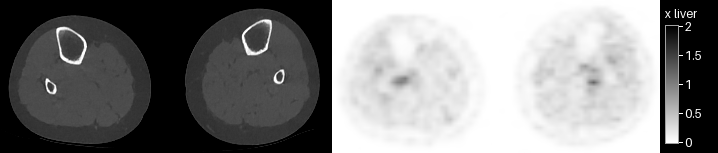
[18F]FDG PET/CT, transverse slice (bone window); left: CT; right: PET, darker meaning more uptake.
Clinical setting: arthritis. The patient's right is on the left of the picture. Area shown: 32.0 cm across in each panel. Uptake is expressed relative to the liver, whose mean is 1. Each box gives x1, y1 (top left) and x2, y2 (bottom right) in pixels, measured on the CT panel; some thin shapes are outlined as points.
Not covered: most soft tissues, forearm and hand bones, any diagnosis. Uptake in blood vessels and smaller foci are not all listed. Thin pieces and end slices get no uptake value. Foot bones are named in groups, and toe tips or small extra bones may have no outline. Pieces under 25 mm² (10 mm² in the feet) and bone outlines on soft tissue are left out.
The slice passes through the lower legs.
The left fibula is at x1=273 y1=68 x2=284 y2=84. Right fibula at x1=45 y1=77 x2=57 y2=95. Left tibia, x1=242 y1=17 x2=273 y2=56, about 0.1 x liver. The right tibia is at x1=55 y1=25 x2=86 y2=65, about 0.1 x liver.